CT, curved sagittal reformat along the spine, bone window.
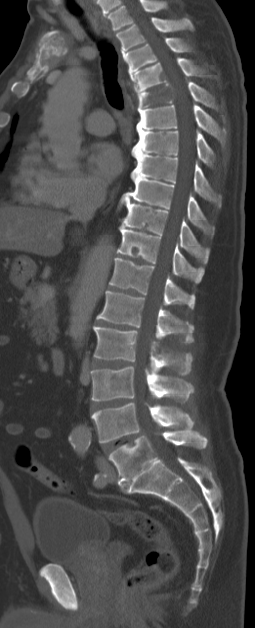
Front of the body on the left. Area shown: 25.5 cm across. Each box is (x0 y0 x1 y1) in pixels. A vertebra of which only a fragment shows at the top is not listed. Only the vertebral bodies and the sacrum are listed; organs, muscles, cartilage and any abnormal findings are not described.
Vertebral bodies, top to bottom:
- C7: (101 0 113 10) (only partly shown)
- T1: (110 7 131 28)
- T2: (119 27 144 48)
- T3: (125 47 154 70)
- T4: (133 65 164 89)
- T5: (140 85 173 107)
- T6: (142 107 176 128)
- T7: (137 131 178 154)
- T8: (135 153 177 181)
- T9: (134 178 173 207)
- T10: (126 204 167 233)
- T11: (122 230 159 260)
- T12: (112 259 151 292)
- L1: (103 293 144 326)
- L2: (96 327 136 359)
- L3: (92 368 133 401)
- L4: (95 404 138 442)
- L5: (110 437 153 481)
- Sacrum and coccyx: (128 456 221 614)